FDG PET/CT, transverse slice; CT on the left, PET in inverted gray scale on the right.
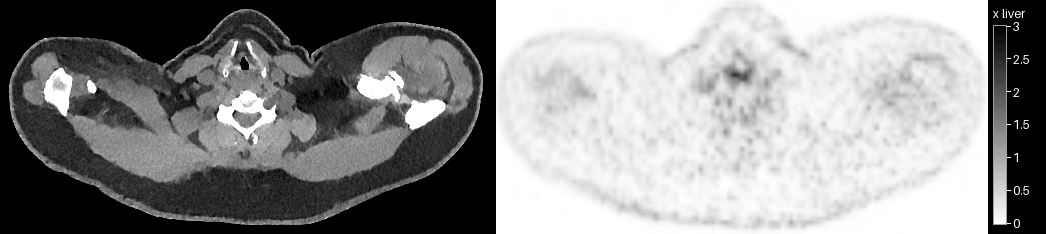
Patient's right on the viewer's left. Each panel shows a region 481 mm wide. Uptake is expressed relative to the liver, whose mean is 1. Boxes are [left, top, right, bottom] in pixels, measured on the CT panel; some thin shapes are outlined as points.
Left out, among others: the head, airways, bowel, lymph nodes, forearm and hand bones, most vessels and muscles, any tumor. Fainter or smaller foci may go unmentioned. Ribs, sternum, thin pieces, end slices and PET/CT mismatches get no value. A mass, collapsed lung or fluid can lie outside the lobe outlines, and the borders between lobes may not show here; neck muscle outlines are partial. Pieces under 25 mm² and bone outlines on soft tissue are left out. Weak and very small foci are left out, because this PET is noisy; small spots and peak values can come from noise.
Middle of the neck.
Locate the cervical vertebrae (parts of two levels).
At [244, 91, 252, 95] and outline 265,96 267,98 261,106 270,110 276,105 273,110 275,119 257,127 249,142 232,126 216,118 219,111 225,112 219,107 221,103 227,108 230,99 236,97 250,103 256,97 263,99.
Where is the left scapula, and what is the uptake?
At [405, 99, 444, 133]; mean uptake 0.4 times the liver's.
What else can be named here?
Left deep back muscles (part): [258, 128, 285, 156]; mean uptake 0.3 times the liver's
Left clavicle: [351, 71, 402, 99]; mean uptake 0.5 times the liver's
Right clavicle: [87, 77, 98, 92]
Right scapula: [44, 67, 71, 122]; mean uptake 0.5 times the liver's
Right deep back muscles (part): [206, 131, 231, 153]; mean uptake 0.3 times the liver's
A focus of increased uptake lies in the middle of the neck, near the midline, in front of the spine, at [229, 68, 255, 81]; peak uptake 2.3 times the liver's mean.